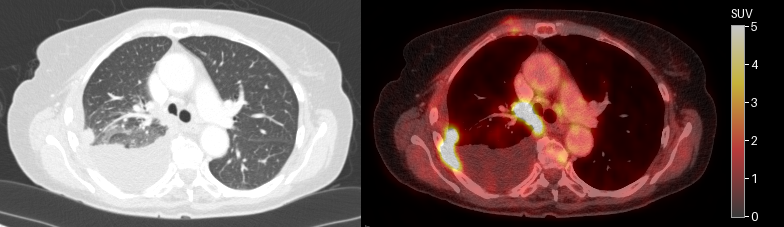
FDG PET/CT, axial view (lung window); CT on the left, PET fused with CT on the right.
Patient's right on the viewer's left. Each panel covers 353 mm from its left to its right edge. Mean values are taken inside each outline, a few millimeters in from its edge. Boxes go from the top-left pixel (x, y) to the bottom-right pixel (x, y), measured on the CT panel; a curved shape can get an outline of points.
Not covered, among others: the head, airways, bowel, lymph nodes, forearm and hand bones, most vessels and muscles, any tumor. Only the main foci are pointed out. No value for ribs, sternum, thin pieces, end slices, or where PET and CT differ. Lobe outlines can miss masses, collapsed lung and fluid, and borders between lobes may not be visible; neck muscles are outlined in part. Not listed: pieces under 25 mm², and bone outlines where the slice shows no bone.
The slice passes through the chest.
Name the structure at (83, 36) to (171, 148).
Right upper lobe, SUVmean 0.7.
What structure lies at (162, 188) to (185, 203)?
Right deep back muscles.
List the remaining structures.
Left lower lobe: (209, 139) to (293, 189); SUVmean 0.6
Left scapula: (285, 123) to (326, 183)
Pulmonary artery: (195, 82) to (227, 124); SUVmean 1.9
Left deep back muscles: (194, 188) to (214, 203)
Right ribs: (83, 34) to (128, 81) and (65, 110) to (71, 124) and (69, 133) to (77, 150) and (143, 166) to (173, 197) and outline (89, 171) (101, 176) (123, 193) (134, 197) (120, 198) (111, 194) (92, 178)
Aorta: (159, 53) to (194, 92) and (200, 125) to (227, 155); SUVmean 1.9
Sternum: (169, 23) to (190, 37)
Left upper lobe: (179, 36) to (298, 143); SUVmean 0.5
Right scapula: outline (49, 135) (58, 141) (70, 167) (80, 178) (93, 187) (93, 192) (69, 170) (60, 150) (47, 142) (46, 138)
Vertebrae (parts of two levels): (172, 138) to (201, 166) and (194, 173) to (219, 195) and (172, 175) to (182, 184) and (157, 185) to (170, 195) and (188, 190) to (191, 200)
Left ribs: (231, 34) to (268, 57) and (294, 85) to (302, 101) and (296, 127) to (304, 147) and outline (204, 162) (210, 174) (232, 190) (254, 190) (274, 179) (281, 180) (258, 197) (224, 195) (204, 176) (201, 168)
There is a focus of increased uptake in the chest, right of the midline, next to the right upper lobe (peak above SUV 5, the top of the scale), at (147, 100) to (178, 134). Focal uptake in the chest, right of the midline, next to the right upper lobe, at (74, 127) to (95, 170): peak above SUV 5, the top of the scale.